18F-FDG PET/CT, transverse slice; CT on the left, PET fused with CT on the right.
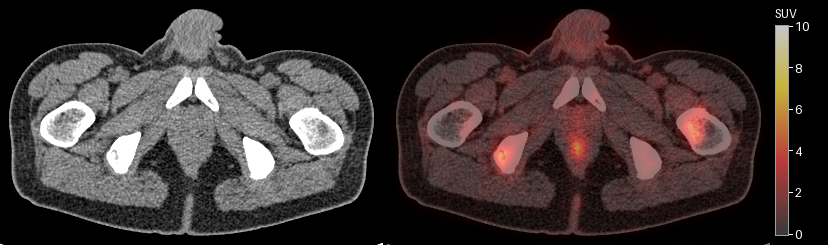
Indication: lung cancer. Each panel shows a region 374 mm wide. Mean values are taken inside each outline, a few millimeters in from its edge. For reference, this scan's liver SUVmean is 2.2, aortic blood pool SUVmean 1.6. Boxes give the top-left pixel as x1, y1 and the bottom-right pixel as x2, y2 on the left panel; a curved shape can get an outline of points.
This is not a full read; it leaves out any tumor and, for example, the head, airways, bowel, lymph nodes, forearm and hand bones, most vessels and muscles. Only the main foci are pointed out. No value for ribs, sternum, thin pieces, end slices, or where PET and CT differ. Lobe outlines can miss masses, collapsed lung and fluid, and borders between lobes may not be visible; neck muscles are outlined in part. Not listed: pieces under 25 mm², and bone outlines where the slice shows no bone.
Pelvic level.
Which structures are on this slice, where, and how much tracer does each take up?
| Structure | Location | Uptake |
|---|---|---|
| left gluteus maximus | x1=218 y1=160 x2=337 y2=210 | SUVmean 0.7 |
| right gluteus maximus | x1=38 y1=148 x2=165 y2=205 | SUVmean 0.6 |
| left iliopsoas | x1=280 y1=86 x2=306 y2=108 | SUVmean 1.2 |
| right iliopsoas | x1=81 y1=80 x2=108 y2=104 | SUVmean 0.9 |
| left ischium | x1=243 y1=137 x2=274 y2=179 | SUVmean 1.6 |
| left pubic body | x1=195 y1=77 x2=218 y2=113 | SUVmean 1.4 |
| right ischium | x1=107 y1=132 x2=140 y2=173 | SUVmean 3.0 |
| right pubic body | x1=166 y1=77 x2=191 y2=108 | SUVmean 1.2 |
| left femur | x1=289 y1=108 x2=343 y2=154 | SUVmean 0.9 away from the focus |
| right femur | x1=39 y1=101 x2=94 y2=147 | SUVmean 0.8 |
A focus of increased uptake lies in the left femur, at x1=299 y1=120 x2=312 y2=139; peak SUV 4.8 in this picture.
Further areas of uptake in the abdomen or pelvis: x1=186 y1=141 x2=195 y2=154; peak SUV 5.6 in this picture.